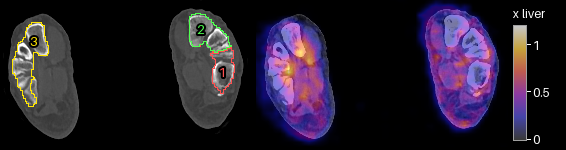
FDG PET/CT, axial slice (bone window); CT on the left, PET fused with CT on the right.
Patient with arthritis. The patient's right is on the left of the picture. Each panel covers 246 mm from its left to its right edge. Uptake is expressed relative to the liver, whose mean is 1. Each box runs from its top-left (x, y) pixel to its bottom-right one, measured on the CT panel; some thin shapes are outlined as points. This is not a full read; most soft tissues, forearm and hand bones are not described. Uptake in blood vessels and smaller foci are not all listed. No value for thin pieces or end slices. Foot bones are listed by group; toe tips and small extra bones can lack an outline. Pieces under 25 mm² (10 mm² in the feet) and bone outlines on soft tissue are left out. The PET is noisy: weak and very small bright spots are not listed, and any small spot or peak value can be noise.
Ankle or foot level.
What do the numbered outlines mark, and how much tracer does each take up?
1: left tarsal bones, mean uptake 0.2 times the liver's
2: left metatarsal bones, mean uptake 0.2 times the liver's
3: right metatarsal bones, mean uptake 0.4 times the liver's
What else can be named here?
Right tarsal bones: (31, 79) to (37, 98)